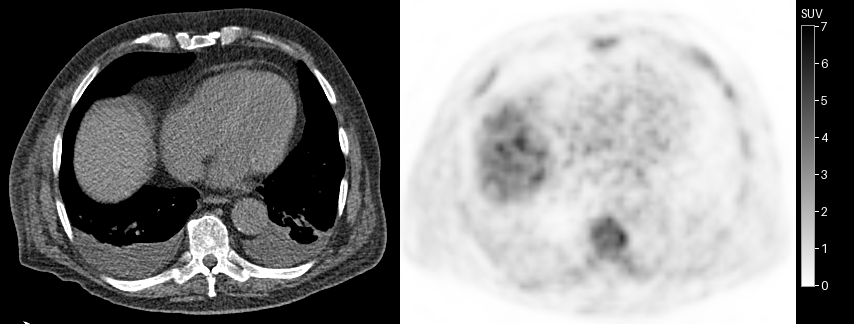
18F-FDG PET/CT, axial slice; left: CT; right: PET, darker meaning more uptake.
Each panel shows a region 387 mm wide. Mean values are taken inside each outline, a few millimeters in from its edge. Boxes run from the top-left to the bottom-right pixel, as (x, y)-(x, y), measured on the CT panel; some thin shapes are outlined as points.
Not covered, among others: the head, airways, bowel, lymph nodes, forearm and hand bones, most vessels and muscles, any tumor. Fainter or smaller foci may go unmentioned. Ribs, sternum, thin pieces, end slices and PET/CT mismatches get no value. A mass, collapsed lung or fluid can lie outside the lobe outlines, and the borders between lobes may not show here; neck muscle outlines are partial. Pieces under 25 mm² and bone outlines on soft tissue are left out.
Lower chest and upper abdomen.
Structures:
Liver: (76, 102)-(152, 199); SUVmean 3.1 outside the focus
Left lower lobe: (257, 106)-(344, 243); SUVmean 0.5
Right lower lobe: outline (77, 103) (90, 103) (79, 120) (71, 150) (71, 167) (79, 189) (86, 196) (96, 202) (115, 204) (133, 196) (143, 185) (168, 190) (192, 188) (198, 193) (195, 209) (169, 238) (118, 246) (113, 244) (117, 238) (110, 232) (99, 241) (91, 233) (71, 224) (60, 190) (60, 166) (63, 136); SUVmean 0.6
Right middle lobe: (79, 53)-(193, 102); SUVmean 0.3
Left upper lobe: (300, 73)-(326, 116)
Myocardium: outline (266, 74) (282, 77) (292, 85) (298, 99) (298, 118) (289, 144) (272, 169) (248, 173) (249, 168) (261, 162) (273, 149) (290, 116) (291, 99) (284, 85) (268, 82) (260, 87) (248, 103) (241, 121) (225, 137) (219, 150) (213, 139) (243, 91); SUVmean 1.1
Left atrium: (208, 153)-(244, 185); SUVmean 1.7
Right atrium: (159, 113)-(210, 178); SUVmean 1.6
Left ventricle: (220, 83)-(290, 170); SUVmean 1.5
Right ventricle: (177, 70)-(265, 139); SUVmean 1.4
Aorta: (231, 197)-(268, 235); SUVmean 1.2
Inferior vena cava: (171, 173)-(196, 181)
Left deep back muscles: (217, 277)-(264, 295); SUVmean 0.6
Right deep back muscles: (159, 277)-(207, 296); SUVmean 0.7
Sternum: (183, 33)-(215, 48)
Vertebrae (parts of two levels): (176, 216)-(245, 282) and (208, 276)-(215, 295); SUVmean 3.6
Right ribs: (71, 68)-(96, 107) and (54, 136)-(61, 175) and (57, 202)-(71, 239) and outline (176, 268) (172, 277) (141, 289) (120, 289) (108, 281) (145, 280)
Left ribs: (316, 71)-(335, 102) and (339, 130)-(347, 153) and (339, 180)-(345, 215) and outline (231, 251) (246, 263) (260, 268) (290, 270) (310, 263) (310, 266) (299, 275) (285, 278) (250, 275) (229, 257)
A focus of increased uptake lies in the liver, at (115, 138)-(123, 149); peak SUV 5.2 in this picture.